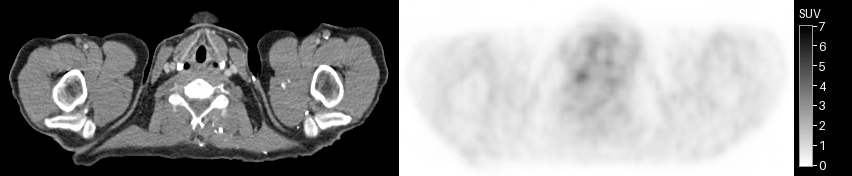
18F-FDG PET/CT, transverse slice; left: CT; right: PET, darker meaning more uptake.
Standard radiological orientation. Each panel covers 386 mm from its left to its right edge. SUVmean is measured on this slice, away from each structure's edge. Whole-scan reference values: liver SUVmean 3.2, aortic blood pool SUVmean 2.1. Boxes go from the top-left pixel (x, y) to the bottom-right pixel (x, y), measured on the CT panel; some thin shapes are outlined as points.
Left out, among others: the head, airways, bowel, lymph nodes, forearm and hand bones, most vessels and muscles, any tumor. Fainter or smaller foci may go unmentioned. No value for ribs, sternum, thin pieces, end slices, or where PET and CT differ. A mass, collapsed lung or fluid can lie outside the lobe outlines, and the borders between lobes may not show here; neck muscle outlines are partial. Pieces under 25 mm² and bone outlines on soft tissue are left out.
The slice passes through the middle of the neck.
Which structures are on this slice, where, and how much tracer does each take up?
Left clavicle at (305, 119) to (316, 134). Right clavicle: (83, 121) to (94, 136). Left humerus, (311, 64) to (343, 109), SUVmean 0.7. Right humerus, (52, 69) to (86, 113), SUVmean 0.6. Left scapula, (314, 107) to (349, 127), SUVmean 0.7. Right scapula (46, 107) to (85, 129): SUVmean 0.7. Cervical vertebrae (parts of two levels) (185, 79) to (213, 97) and (219, 84) to (227, 92) and (170, 95) to (186, 104) and (213, 95) to (227, 106) and (191, 105) to (216, 128): SUVmean 1.7.